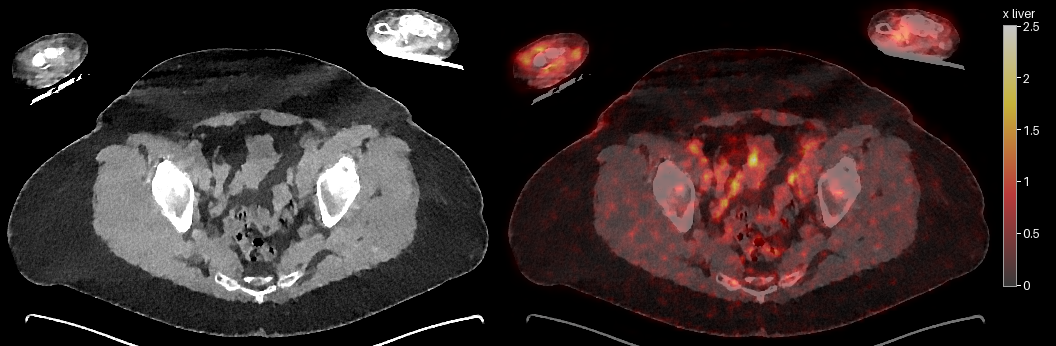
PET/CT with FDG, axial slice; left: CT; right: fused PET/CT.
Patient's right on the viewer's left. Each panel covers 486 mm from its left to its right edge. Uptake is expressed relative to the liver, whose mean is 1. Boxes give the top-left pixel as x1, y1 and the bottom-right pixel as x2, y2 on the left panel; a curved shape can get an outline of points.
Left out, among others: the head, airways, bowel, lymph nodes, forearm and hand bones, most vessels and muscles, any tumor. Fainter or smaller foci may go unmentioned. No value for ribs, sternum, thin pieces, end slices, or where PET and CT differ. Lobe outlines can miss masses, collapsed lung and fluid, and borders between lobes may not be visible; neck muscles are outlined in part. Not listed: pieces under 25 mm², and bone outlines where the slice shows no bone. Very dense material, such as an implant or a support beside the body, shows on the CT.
Pelvis.
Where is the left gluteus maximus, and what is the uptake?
Outline 412,206 413,231 396,251 316,288 301,290 301,280 329,255 357,243 375,227; mean uptake 0.2 times the liver's.
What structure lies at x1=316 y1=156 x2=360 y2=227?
Left ilium and acetabulum, mean uptake 0.3 times the liver's.
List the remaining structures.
Right external iliac or femoral artery: x1=188 y1=141 x2=200 y2=156
Right gluteus minimus: outline 134,164 139,164 143,180 162,210 165,222 132,193 129,174; mean uptake 0.2 times the liver's
Right iliopsoas: x1=147 y1=138 x2=197 y2=177; mean uptake 0.3 times the liver's
Sacrum: outline 295,272 301,272 301,276 289,287 278,285 274,290 265,293 260,302 254,294 247,293 240,287 227,290 215,281 215,277 223,275 239,286 244,286 244,278 247,277 271,277 272,284 277,286 281,277; mean uptake 0.5 times the liver's
Right external iliac or femoral vein: x1=197 y1=155 x2=211 y2=189
Left gluteus medius: x1=343 y1=150 x2=413 y2=237; mean uptake 0.3 times the liver's
Left external iliac or femoral vein: x1=295 y1=157 x2=310 y2=194; mean uptake 0.8 times the liver's
Left external iliac or femoral artery: x1=303 y1=141 x2=317 y2=159
Right ilium and acetabulum: x1=152 y1=160 x2=192 y2=231; mean uptake 0.3 times the liver's
Left iliopsoas: x1=311 y1=130 x2=362 y2=174; mean uptake 0.2 times the liver's
Right gluteus maximus: outline 98,220 116,221 140,230 167,254 210,275 222,287 222,293 204,293 147,270 104,239; mean uptake 0.2 times the liver's
Right gluteus medius: x1=95 y1=161 x2=148 y2=229 and x1=164 y1=237 x2=177 y2=250; mean uptake 0.3 times the liver's
Left gluteus minimus: x1=349 y1=154 x2=374 y2=216; mean uptake 0.2 times the liver's